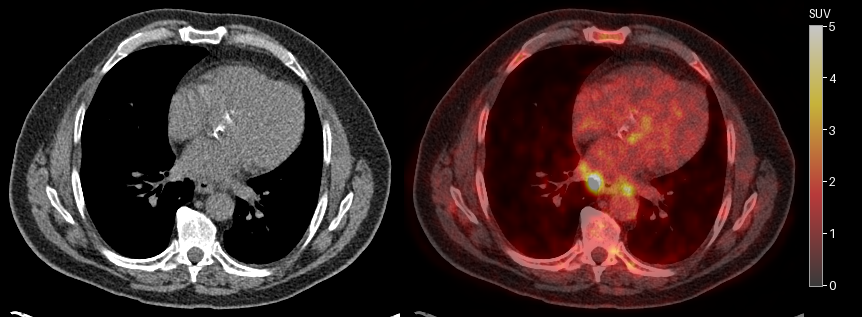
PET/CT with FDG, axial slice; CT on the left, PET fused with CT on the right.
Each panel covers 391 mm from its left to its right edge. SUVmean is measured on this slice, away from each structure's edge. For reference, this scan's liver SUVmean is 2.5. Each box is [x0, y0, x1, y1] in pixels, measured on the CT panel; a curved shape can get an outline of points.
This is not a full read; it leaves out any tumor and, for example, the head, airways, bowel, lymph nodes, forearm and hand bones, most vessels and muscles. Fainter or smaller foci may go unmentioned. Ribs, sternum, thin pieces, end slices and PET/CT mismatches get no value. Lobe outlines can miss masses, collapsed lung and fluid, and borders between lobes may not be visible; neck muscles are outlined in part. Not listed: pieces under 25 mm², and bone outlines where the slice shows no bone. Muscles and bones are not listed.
Chest.
| Structure | Location | Uptake |
|---|---|---|
| left lower lobe | [225, 178, 314, 263] | SUVmean 0.8, well below the liver |
| right lower lobe | [81, 147, 193, 258] | SUVmean 0.7 outside the focus, well below the liver |
| right middle lobe | [81, 45, 207, 157] | SUVmean 0.4, well below the liver |
| left upper lobe | outline 305,89 313,99 322,133 321,175 314,204 298,197 293,188 280,180 258,177 277,169 302,144 306,129 | SUVmean 0.5, well below the liver |
| myocardium | outline 277,82 291,85 301,93 305,109 304,129 296,148 282,163 273,168 252,168 251,161 274,155 288,141 294,128 294,102 287,94 277,92 251,117 241,118 231,115 231,112 260,90 | SUVmean 1.3, below the liver |
| left atrium | [183, 136, 250, 178] | SUVmean 1.7, below the liver |
| right atrium | [168, 84, 210, 140] | SUVmean 1.6, below the liver |
| left ventricle | [225, 93, 294, 160] | SUVmean 1.6, below the liver |
| right ventricle | [200, 65, 276, 112] | SUVmean 1.3, below the liver |
| aorta | [206, 193, 234, 220] | SUVmean 1.8, below the liver |
There is a focus of increased uptake at the edge of the right lower lobe (peak above SUV 5, the top of the scale), at [182, 174, 198, 192]. A focus of increased uptake lies in the chest, left of the midline, next to the aorta, at [218, 184, 228, 193]; peak SUV 4.5 in this picture.